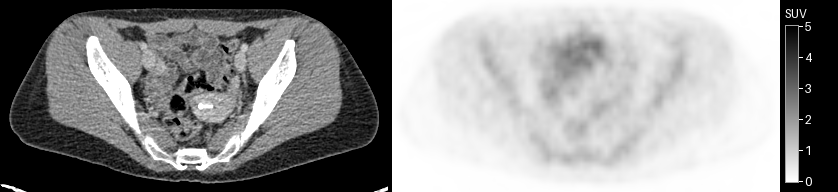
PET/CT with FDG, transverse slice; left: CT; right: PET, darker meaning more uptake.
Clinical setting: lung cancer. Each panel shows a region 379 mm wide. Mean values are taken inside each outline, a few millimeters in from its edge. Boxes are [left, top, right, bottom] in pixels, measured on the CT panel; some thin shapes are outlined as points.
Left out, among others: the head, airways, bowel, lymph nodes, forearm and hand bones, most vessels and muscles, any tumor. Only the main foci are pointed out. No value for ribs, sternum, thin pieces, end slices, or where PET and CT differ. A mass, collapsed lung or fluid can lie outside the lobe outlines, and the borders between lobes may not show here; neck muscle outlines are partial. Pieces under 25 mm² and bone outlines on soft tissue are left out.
The slice passes through the pelvis.
Left iliac artery: [241, 43, 248, 51]. Right iliac artery: [140, 41, 146, 49]. The left iliac vein is at [235, 50, 246, 71]. The right iliac vein is at [141, 49, 154, 69]. Left gluteus maximus outline 334,93 337,93 337,109 328,122 287,137 245,162 237,162 241,153 270,129 305,117: SUVmean 0.5. The right gluteus maximus is at outline 52,101 76,107 119,127 145,150 151,165 143,165 94,132 60,119 53,112, SUVmean 0.5. The left gluteus medius is at [278, 32, 336, 117], SUVmean 0.5. The right gluteus medius is at outline 57,36 65,41 72,72 114,112 114,116 106,116 85,106 69,105 50,95 47,55 50,43, SUVmean 0.5. Left gluteus minimus, [286, 38, 311, 95], SUVmean 0.7. The right gluteus minimus is at outline 73,33 80,36 86,66 102,87 106,99 90,88 73,66 70,55 70,36, SUVmean 0.7. The left iliopsoas is at [247, 18, 296, 74], SUVmean 0.6. The right iliopsoas is at [84, 20, 139, 77], SUVmean 0.7. Left ilium, outline 287,40 294,41 296,68 293,77 265,119 241,142 257,100 260,81 274,65, SUVmean 1.2. The right ilium is at outline 90,36 99,41 106,57 128,83 139,132 127,122 93,75 87,57, SUVmean 1.2. Sacrum, outline 235,135 240,141 237,151 225,162 210,163 203,169 197,168 197,163 184,163 185,168 180,169 165,160 154,159 144,143 149,137 167,155 183,149 203,149 207,157 214,158, SUVmean 1.2.